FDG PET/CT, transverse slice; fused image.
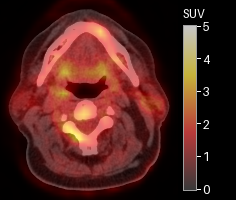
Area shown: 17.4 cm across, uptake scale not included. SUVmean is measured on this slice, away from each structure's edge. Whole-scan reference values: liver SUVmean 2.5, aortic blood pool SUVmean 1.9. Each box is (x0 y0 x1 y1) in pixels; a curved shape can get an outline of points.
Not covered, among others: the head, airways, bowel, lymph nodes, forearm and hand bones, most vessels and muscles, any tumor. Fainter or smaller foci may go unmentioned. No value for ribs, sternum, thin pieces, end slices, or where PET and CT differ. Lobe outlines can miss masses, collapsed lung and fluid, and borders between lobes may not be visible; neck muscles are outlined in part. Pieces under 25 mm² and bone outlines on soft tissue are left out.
Level of the upper cervical spine.
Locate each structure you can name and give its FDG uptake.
[{"structure": "cervical vertebra", "location": "(74 101 95 118) and (107 107 113 113) and outline 103,118 110,118 112,124 96,134 96,152 82,153 81,142 73,133 65,132 65,127 72,122 77,130 87,136"}]